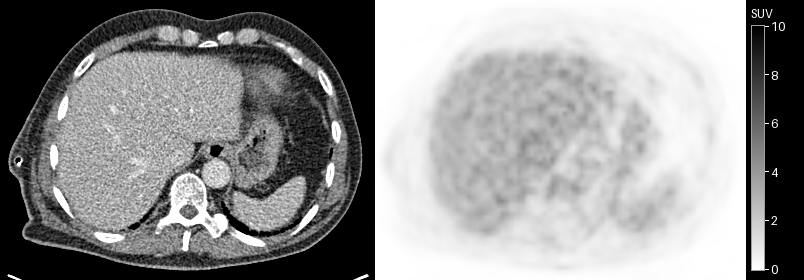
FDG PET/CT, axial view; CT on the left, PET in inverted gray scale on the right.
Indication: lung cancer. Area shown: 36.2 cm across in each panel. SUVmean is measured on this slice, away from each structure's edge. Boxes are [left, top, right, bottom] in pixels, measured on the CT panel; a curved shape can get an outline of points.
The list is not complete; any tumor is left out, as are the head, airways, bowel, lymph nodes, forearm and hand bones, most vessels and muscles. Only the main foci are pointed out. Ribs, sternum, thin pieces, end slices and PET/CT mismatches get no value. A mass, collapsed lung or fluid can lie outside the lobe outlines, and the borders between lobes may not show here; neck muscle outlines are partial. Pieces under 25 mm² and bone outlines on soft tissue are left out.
Abdomen.
Liver, [58, 53, 241, 229], SUVmean 2.9. Spleen, [234, 176, 305, 229], SUVmean 2.3. The stomach is at [231, 117, 281, 187], SUVmean 2.3. Right ventricle at [246, 67, 281, 84]. Aorta, [202, 159, 230, 187], SUVmean 2.2. Inferior vena cava [166, 150, 185, 167]: SUVmean 3.5. Left deep back muscles, [191, 228, 244, 256], SUVmean 0.9. The right deep back muscles are at [129, 227, 181, 252], SUVmean 1.3. Vertebrae (parts of two levels), [155, 173, 221, 236] and [183, 230, 190, 249], SUVmean 2.6. The right ribs are at [74, 54, 93, 76] and [58, 97, 67, 119] and [51, 147, 57, 169] and [54, 188, 73, 216] and [97, 233, 124, 241]. Left ribs at [319, 71, 331, 95] and [332, 122, 339, 142] and [326, 163, 333, 186] and [291, 207, 316, 235] and [215, 213, 228, 230] and [232, 230, 262, 244].